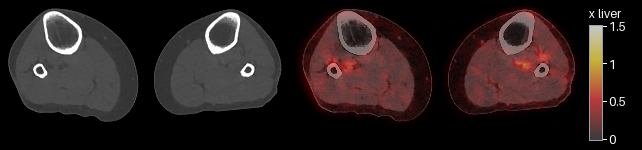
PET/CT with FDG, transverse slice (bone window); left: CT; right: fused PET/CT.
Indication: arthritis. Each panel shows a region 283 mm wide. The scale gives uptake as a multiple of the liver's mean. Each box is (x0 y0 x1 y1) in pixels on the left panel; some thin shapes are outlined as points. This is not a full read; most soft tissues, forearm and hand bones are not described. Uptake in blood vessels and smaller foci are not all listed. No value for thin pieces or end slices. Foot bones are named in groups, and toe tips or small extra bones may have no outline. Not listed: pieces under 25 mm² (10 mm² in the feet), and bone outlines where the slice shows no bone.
The slice passes through the lower legs.
[{"structure": "left fibula", "location": "(241 62 255 77)"}, {"structure": "right fibula", "location": "(33 62 46 78)"}, {"structure": "left tibia", "location": "(205 10 241 54)", "uptake": "mean uptake 0.1 times the liver's"}, {"structure": "right tibia", "location": "(42 10 81 55)", "uptake": "mean uptake 0.1 times the liver's"}]